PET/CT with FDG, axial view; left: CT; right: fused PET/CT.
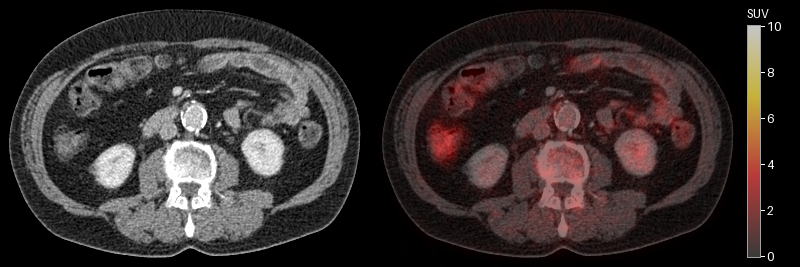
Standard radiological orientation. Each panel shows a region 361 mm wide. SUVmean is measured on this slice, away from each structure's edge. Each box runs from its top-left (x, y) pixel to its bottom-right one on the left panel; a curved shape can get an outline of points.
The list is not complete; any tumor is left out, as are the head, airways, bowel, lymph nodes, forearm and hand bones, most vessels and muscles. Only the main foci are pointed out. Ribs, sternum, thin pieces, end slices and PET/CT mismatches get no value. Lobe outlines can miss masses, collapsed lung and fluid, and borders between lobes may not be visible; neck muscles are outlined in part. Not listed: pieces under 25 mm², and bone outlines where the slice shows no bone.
Abdominal level.
Left kidney, (242, 129) to (282, 175), SUVmean about 1.6. Right kidney at (94, 145) to (135, 187). Aorta (180, 103) to (205, 130): SUVmean about 1.1. Inferior vena cava (160, 122) to (176, 139): SUVmean about 1.2. Left deep back muscles, (197, 200) to (259, 238), SUVmean about 0.7. Right deep back muscles (119, 203) to (182, 241): SUVmean about 0.7. Left psoas (216, 148) to (238, 188): SUVmean about 0.7. Right psoas (139, 151) to (159, 193): SUVmean about 0.8. The vertebrae (parts of two levels) are at (163, 142) to (215, 207) and (176, 197) to (185, 208) and (193, 197) to (204, 207) and (185, 217) to (193, 236), SUVmean about 1.7.